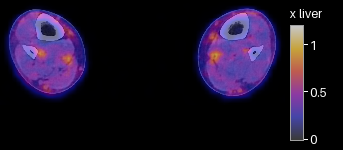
18F-FDG PET/CT, axial view; PET fused with CT.
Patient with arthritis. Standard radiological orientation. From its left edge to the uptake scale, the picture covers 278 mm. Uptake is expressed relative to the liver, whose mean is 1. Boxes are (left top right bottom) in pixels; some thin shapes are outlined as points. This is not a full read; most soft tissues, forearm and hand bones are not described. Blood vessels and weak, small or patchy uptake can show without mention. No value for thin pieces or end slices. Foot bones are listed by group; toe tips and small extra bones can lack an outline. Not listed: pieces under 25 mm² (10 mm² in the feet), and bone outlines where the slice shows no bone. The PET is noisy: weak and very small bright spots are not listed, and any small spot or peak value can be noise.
The slice passes through the lower legs.
Structures:
- Left fibula: (249 46 262 60)
- Right fibula: (23 44 37 57)
- Left tibia: (220 12 249 40); mean uptake 0.1 times the liver's
- Right tibia: (35 14 63 42); mean uptake 0.1 times the liver's